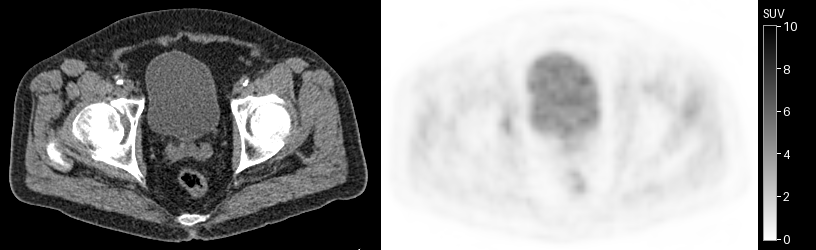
PET/CT with FDG, axial view; left: CT; right: PET, darker meaning more uptake.
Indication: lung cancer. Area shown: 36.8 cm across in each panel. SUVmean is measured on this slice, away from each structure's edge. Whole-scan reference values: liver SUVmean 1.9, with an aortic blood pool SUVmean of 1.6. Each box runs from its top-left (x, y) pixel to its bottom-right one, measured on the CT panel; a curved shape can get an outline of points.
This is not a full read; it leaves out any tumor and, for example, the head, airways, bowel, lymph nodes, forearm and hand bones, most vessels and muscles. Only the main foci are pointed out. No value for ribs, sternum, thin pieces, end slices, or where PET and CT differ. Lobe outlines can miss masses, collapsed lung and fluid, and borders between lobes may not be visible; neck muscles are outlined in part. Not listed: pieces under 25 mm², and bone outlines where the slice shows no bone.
The slice passes through the pelvis.
[{"structure": "urinary bladder", "location": "(146, 51) to (219, 139)", "uptake": "peak SUV 5.3 in this picture"}, {"structure": "left external iliac or femoral artery", "location": "(241, 76) to (249, 84)"}, {"structure": "right external iliac or femoral artery", "location": "(113, 75) to (122, 83)"}, {"structure": "left external iliac or femoral vein", "location": "(233, 81) to (243, 92)"}, {"structure": "right external iliac or femoral vein", "location": "(123, 79) to (132, 90)"}, {"structure": "left gluteus maximus", "location": "outline (337, 153) (342, 156) (343, 175) (336, 183) (266, 204) (239, 217) (221, 217) (223, 205) (247, 185) (288, 175)", "uptake": "SUVmean about 0.9"}, {"structure": "right gluteus maximus", "location": "outline (33, 162) (64, 178) (88, 179) (137, 193) (159, 208) (162, 220) (150, 221) (40, 191) (30, 183)", "uptake": "SUVmean about 0.8"}, {"structure": "left gluteus medius", "location": "(301, 96) to (337, 163)", "uptake": "SUVmean about 1.2"}, {"structure": "right gluteus medius", "location": "(33, 116) to (52, 161)", "uptake": "SUVmean about 1.7"}, {"structure": "left gluteus minimus", "location": "(289, 90) to (313, 152)", "uptake": "SUVmean about 2.1"}, {"structure": "left iliopsoas", "location": "(246, 64) to (299, 95)", "uptake": "SUVmean about 1.3"}, {"structure": "right iliopsoas", "location": "(78, 73) to (112, 95)", "uptake": "SUVmean about 0.9"}, {"structure": "left hip bone around the acetabulum", "location": "(230, 96) to (283, 172)", "uptake": "SUVmean about 0.9"}, {"structure": "right hip bone around the acetabulum", "location": "(93, 98) to (143, 180)", "uptake": "SUVmean about 1.3"}, {"structure": "coccyx or lowest sacrum", "location": "(178, 215) to (205, 224)"}, {"structure": "left femur", "location": "(250, 102) to (291, 143)", "uptake": "SUVmean about 0.5"}, {"structure": "right femur", "location": "(69, 102) to (123, 155) and (46, 139) to (68, 166)", "uptake": "SUVmean about 0.6"}]
Increased uptake in or close to the urinary bladder lies at (151, 61) to (214, 117), (154, 111) to (190, 132) and (198, 117) to (208, 123); highest among them: peak SUV 5.3 in this picture.